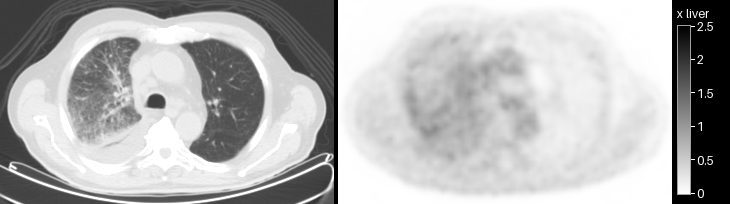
18F-FDG PET/CT, transverse slice (lung window); CT on the left, PET in inverted gray scale on the right.
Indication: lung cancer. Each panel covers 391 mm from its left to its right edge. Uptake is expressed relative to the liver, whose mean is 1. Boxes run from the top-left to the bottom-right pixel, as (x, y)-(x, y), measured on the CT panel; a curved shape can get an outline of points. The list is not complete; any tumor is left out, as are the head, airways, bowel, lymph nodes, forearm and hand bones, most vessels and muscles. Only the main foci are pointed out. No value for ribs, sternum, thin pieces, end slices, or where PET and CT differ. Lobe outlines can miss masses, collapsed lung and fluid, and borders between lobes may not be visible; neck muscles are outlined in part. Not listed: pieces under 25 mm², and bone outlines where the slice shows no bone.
Chest.
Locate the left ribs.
At (247, 49)-(267, 86) and (250, 120)-(265, 149) and outline (181, 142) (192, 155) (209, 163) (221, 164) (227, 170) (213, 171) (195, 165) (179, 151).
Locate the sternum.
At (152, 26)-(180, 43).
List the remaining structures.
Left lower lobe: (190, 129)-(249, 161); mean uptake 0.2 times the liver's
Left scapula: outline (285, 124) (293, 124) (296, 127) (292, 132) (282, 135) (276, 149) (249, 167) (243, 175) (240, 175) (239, 172) (241, 170) (259, 160) (277, 145)
Right upper lobe: (70, 37)-(139, 110); mean uptake 0.5 times the liver's
Right scapula: outline (36, 116) (44, 116) (46, 118) (53, 134) (54, 143) (73, 162) (84, 167) (84, 171) (81, 171) (59, 152) (52, 143) (50, 131) (36, 122) (34, 119)
Aorta: (151, 52)-(183, 82) and (176, 112)-(201, 139); mean uptake 0.7 times the liver's
Right ribs: (71, 40)-(96, 68) and (61, 110)-(73, 140) and (137, 141)-(151, 156) and (83, 159)-(128, 174)
Left deep back muscles: (168, 166)-(194, 180); mean uptake 0.3 times the liver's
Right deep back muscles: (135, 165)-(161, 180); mean uptake 0.4 times the liver's
Vertebrae (parts of two levels): (153, 121)-(176, 137) and (138, 130)-(192, 169)
Left upper lobe: (181, 39)-(263, 138); mean uptake 0.2 times the liver's